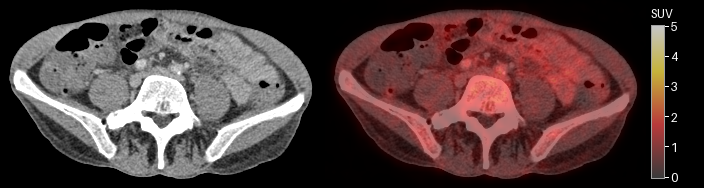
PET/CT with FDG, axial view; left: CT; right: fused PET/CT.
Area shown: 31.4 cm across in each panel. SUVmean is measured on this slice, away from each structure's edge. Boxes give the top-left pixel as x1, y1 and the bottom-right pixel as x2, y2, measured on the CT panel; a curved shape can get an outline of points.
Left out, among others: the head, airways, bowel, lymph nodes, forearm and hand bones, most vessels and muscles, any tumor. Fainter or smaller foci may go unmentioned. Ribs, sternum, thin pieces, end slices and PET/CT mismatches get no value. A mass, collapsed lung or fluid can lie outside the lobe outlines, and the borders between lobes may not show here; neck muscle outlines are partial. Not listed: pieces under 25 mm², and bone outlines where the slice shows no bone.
The slice passes through the pelvis.
Left common iliac artery at x1=171 y1=63 x2=188 y2=73. The right common iliac artery is at x1=135 y1=58 x2=146 y2=70. Left iliac vein at x1=146 y1=66 x2=183 y2=82. Right common iliac vein: x1=129 y1=72 x2=142 y2=87. Left deep back muscles x1=167 y1=142 x2=202 y2=174: SUVmean 0.6. Right deep back muscles, x1=117 y1=132 x2=156 y2=173, SUVmean 0.6. Left gluteus medius x1=227 y1=117 x2=288 y2=153: SUVmean 0.7. Right gluteus medius, outline 37,101 76,120 93,138 93,147 84,144 76,134 47,116 37,107, SUVmean 0.7. The left psoas is at x1=194 y1=77 x2=228 y2=116, SUVmean 0.9. Left iliacus at x1=232 y1=112 x2=250 y2=122. Right psoas x1=89 y1=74 x2=128 y2=108: SUVmean 0.8. Right iliacus: x1=61 y1=98 x2=90 y2=110. Left ilium outline 300,92 303,92 303,100 299,108 246,128 231,140 219,157 207,161 207,148 221,128 277,108: SUVmean 1.2. Right ilium outline 17,69 25,72 47,97 99,118 106,136 116,146 113,156 101,153 91,132 79,120 18,90 14,82: SUVmean 1.2. Sacrum at x1=109 y1=112 x2=123 y2=128. Vertebra outline 151,75 176,80 200,123 191,125 186,122 180,133 168,138 163,146 163,165 160,168 154,135 141,128 139,119 127,120 121,125 124,114 118,111 128,108 137,99 144,80: SUVmean 1.7.